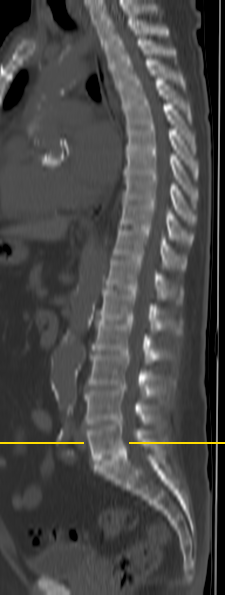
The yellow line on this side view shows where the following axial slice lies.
Level: L5.
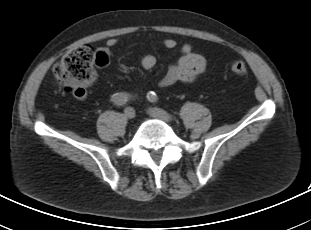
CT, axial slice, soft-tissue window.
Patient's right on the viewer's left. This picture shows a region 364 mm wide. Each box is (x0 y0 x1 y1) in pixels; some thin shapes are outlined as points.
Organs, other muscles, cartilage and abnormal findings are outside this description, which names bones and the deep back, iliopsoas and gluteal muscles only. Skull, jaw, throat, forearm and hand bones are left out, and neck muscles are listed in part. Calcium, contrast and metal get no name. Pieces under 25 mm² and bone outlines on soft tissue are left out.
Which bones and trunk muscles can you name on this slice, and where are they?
Anatomy:
L5 vertebra: (118 120 188 154) and outline 166,150 176,158 176,161 162,167 158,187 153,170 137,162 137,159 145,152 152,162 159,166
Left ilium: outline 267,100 273,102 272,115 252,122 225,140 213,157 211,175 201,184 197,168 206,140 232,131
Right ilium: outline 37,121 79,143 103,149 118,176 116,187 113,189 104,179 98,164 88,153 62,139 38,133 35,130
Sacrum: (188 143 199 151) and (168 146 178 150) and (133 151 142 160)
Left deep back muscles: (164 167 195 197)
Right deep back muscles: (120 166 153 199)
Left gluteus medius: outline 259,120 267,123 264,131 222,167 216,168 214,162 220,149
Right gluteus medius: outline 43,137 63,142 88,155 96,164 98,175 43,144
Left psoas: (180 103 209 134)
Left iliacus: (207 127 227 136)
Right psoas: (98 112 125 139)
Right iliacus: (67 133 98 144)